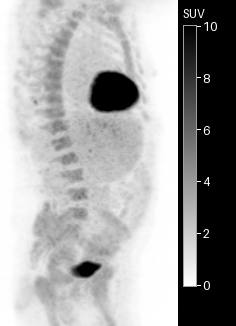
FDG PET maximum intensity projection (MIP), right anterior oblique view, rotated 60°, shoulders to thighs, in inverted gray scale.
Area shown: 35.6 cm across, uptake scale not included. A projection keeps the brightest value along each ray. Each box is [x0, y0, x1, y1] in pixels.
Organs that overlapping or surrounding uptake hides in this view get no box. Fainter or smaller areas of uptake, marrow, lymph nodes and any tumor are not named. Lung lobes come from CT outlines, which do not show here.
Visible uptake, head to foot:
Heart: [64, 62, 142, 115]; peak over SUV 10, where the scale ends
Urinary bladder: [64, 257, 105, 282]; peak over SUV 10, where the scale ends
There is a focus of increased uptake in the right lung field, in or next to the right lower lobe (peak SUV 4.7 in this picture), at [32, 99, 38, 105].